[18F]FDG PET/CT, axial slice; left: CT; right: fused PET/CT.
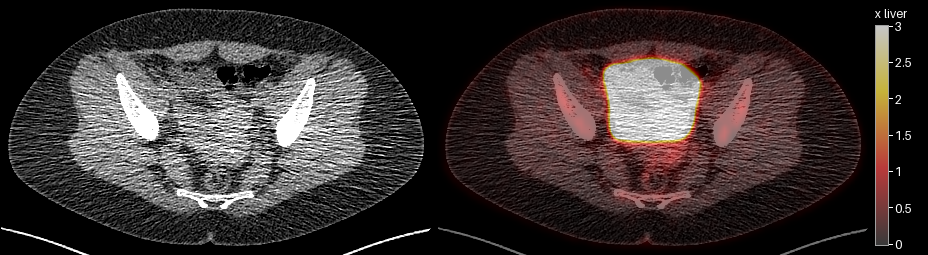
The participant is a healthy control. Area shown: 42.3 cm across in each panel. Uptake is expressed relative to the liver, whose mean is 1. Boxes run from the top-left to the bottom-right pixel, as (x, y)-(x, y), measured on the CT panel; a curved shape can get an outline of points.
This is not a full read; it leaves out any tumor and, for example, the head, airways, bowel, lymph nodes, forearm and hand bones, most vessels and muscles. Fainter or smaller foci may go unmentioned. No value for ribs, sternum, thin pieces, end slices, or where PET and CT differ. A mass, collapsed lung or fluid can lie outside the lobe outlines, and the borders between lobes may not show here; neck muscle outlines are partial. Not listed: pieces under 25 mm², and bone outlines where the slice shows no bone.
Pelvic level.
The left external iliac artery is at (264, 82)-(271, 89). Right external iliac artery: (160, 77)-(168, 86). The left external iliac vein is at (252, 90)-(265, 106). Right external iliac vein: (166, 85)-(176, 100). Left gluteus maximus, outline (351, 134) (359, 139) (362, 150) (359, 158) (347, 169) (314, 186) (298, 190) (267, 209) (255, 206) (258, 194) (281, 174) (328, 156), mean uptake 0.2 times the liver's. The right gluteus maximus is at outline (81, 128) (100, 147) (121, 161) (157, 176) (173, 191) (177, 206) (160, 206) (87, 169) (74, 150) (75, 133), mean uptake 0.2 times the liver's. The left gluteus medius is at (298, 68)-(362, 158), mean uptake 0.2 times the liver's. Right gluteus medius outline (78, 68) (85, 68) (91, 74) (108, 120) (126, 144) (140, 151) (140, 158) (132, 158) (116, 147) (98, 143) (84, 129) (72, 92) (72, 76): mean uptake 0.3 times the liver's. Left gluteus minimus (309, 76)-(333, 130): mean uptake 0.2 times the liver's. Right gluteus minimus, outline (101, 68) (113, 79) (117, 101) (133, 127) (134, 135) (121, 130) (107, 110) (98, 81), mean uptake 0.2 times the liver's. Left iliopsoas (263, 56)-(317, 116): mean uptake 0.3 times the liver's. Right iliopsoas, (115, 57)-(167, 115), mean uptake 0.3 times the liver's. Left ilium (277, 77)-(314, 146): mean uptake 0.5 times the liver's. Right ilium (115, 73)-(157, 140): mean uptake 0.6 times the liver's. Sacrum at (177, 188)-(253, 207).
Further areas of uptake in the abdomen or pelvis: (166, 58)-(262, 141); peak over 3 x liver, where the scale ends.